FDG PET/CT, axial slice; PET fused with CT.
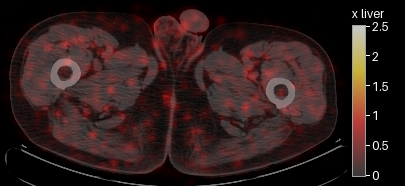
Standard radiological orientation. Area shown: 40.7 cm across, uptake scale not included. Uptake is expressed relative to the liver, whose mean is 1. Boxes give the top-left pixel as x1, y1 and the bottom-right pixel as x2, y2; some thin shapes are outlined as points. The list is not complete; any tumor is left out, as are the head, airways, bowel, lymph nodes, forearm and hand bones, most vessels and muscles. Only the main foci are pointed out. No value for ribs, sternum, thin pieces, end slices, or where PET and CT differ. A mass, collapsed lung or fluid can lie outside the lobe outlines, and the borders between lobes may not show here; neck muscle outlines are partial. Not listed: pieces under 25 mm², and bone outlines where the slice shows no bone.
Level of the upper thighs, below the pelvic bones.
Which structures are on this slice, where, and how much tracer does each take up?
Outlined structures:
Left gluteus maximus: x1=216 y1=118 x2=284 y2=158; mean uptake 0.2 times the liver's
Right gluteus maximus: x1=52 y1=105 x2=129 y2=157; mean uptake 0.2 times the liver's
Left femur: x1=266 y1=77 x2=294 y2=107; mean uptake 0.2 times the liver's
Right femur: x1=50 y1=58 x2=80 y2=88; mean uptake 0.2 times the liver's